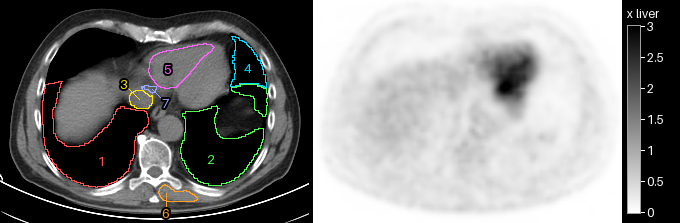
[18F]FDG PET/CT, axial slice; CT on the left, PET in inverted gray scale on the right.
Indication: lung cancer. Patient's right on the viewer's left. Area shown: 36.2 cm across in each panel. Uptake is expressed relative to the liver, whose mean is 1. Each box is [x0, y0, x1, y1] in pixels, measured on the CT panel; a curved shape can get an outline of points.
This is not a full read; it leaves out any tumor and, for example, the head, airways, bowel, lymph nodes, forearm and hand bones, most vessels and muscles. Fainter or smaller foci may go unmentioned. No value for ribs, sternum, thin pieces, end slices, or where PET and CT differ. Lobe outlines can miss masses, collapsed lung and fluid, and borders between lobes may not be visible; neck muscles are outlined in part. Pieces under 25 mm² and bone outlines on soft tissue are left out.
Level of the lung bases and upper abdomen.
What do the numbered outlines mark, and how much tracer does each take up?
1: right lower lobe, mean uptake 0.4 times the liver's
2: left lower lobe, mean uptake 0.3 times the liver's
3: inferior vena cava
4: left upper lobe, mean uptake 0.2 times the liver's
5: right ventricle, mean uptake 1.2 times the liver's
6: left deep back muscles, mean uptake 0.3 times the liver's
7: right atrium
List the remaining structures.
Liver: [58, 76, 111, 135]
Right middle lobe: [47, 29, 133, 83]; mean uptake 0.1 times the liver's
Myocardium: [176, 47, 227, 107]; peak above 3 times the liver's mean, the top of the scale
Left ventricle: [206, 72, 214, 83]
Aorta: [158, 115, 183, 140]; mean uptake 0.6 times the liver's
Right deep back muscles: [117, 185, 150, 201]; mean uptake 0.4 times the liver's
Sternum: [143, 31, 172, 42]
Vertebrae (parts of two levels): [129, 138, 180, 189] and [150, 196, 157, 201]; mean uptake 0.6 times the liver's
Right ribs: [45, 46, 56, 63] and [37, 79, 43, 96] and [35, 111, 40, 130] and [43, 154, 59, 176] and [95, 179, 123, 194]
Left ribs: [261, 54, 270, 70] and [268, 85, 275, 99] and [268, 113, 273, 130] and [250, 150, 266, 173] and [188, 181, 219, 195]